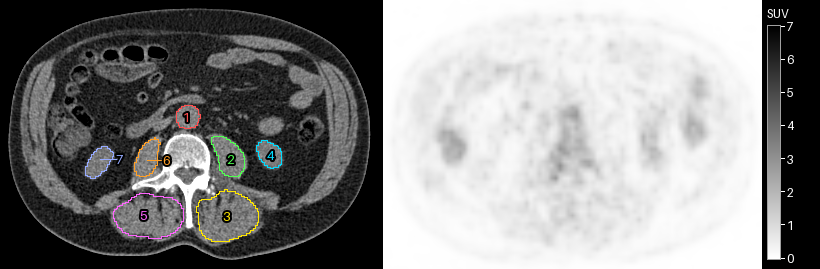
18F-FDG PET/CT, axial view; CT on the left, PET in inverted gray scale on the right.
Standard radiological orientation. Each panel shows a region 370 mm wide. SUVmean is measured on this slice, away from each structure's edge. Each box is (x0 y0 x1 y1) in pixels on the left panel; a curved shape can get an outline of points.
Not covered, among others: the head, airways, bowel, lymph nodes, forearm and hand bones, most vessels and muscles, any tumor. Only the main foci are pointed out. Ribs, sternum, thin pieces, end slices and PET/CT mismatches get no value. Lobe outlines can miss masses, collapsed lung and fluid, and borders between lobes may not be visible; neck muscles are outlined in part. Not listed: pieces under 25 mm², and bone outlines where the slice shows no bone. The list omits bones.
Abdominal level.
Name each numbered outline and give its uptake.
1: aorta, SUVmean 2.1
2: left psoas, SUVmean 0.6
3: left deep back muscles, SUVmean 0.7
4: left kidney
5: right deep back muscles, SUVmean 0.7
6: right psoas, SUVmean 0.7
7: right kidney
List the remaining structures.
Inferior vena cava: (154 120 167 128)